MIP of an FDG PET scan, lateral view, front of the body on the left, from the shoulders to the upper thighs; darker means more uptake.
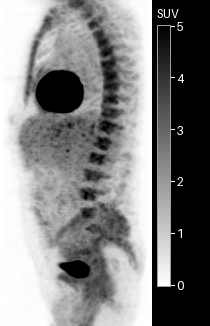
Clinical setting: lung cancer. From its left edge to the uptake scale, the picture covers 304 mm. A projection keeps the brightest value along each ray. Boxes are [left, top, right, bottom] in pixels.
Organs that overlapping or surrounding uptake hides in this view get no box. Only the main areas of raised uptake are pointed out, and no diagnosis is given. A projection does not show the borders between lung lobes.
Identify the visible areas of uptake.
From top to bottom:
- Heart: [26, 62, 93, 115]; peak over SUV 5, where the scale ends
- Urinary bladder: [57, 257, 100, 282]; peak over SUV 5, where the scale ends
Focal uptake at the level of the chest, at [114, 100, 118, 105]: peak SUV 4.4 in this picture.